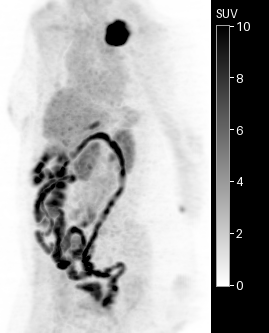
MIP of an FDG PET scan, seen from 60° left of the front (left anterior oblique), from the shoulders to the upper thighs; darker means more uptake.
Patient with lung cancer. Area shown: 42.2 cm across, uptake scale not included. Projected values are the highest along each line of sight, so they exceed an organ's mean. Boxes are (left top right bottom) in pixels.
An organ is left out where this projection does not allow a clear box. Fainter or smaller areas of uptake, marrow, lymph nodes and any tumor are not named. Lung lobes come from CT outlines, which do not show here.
Organs that stand out:
Liver: (39 86 109 161); projected value about SUV 3.5
Spleen: (105 106 142 134); projected value about SUV 2.4
Left kidney: (109 125 137 179); peak SUV 6.5 in this picture
Right kidney: (64 139 101 185); peak above SUV 10, the top of the scale
Urinary bladder: (64 263 118 309); peak above SUV 10, the top of the scale
An area of increased uptake lies in the chest, left of the midline, covering (103 19 131 47); peak above SUV 10, the top of the scale.
Further areas of uptake project over the abdomen or pelvis at (33 157 86 270), (68 131 126 259), (102 262 126 303) and (104 305 111 311); highest among them: peak above SUV 10, the top of the scale.